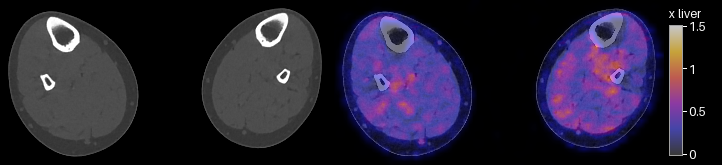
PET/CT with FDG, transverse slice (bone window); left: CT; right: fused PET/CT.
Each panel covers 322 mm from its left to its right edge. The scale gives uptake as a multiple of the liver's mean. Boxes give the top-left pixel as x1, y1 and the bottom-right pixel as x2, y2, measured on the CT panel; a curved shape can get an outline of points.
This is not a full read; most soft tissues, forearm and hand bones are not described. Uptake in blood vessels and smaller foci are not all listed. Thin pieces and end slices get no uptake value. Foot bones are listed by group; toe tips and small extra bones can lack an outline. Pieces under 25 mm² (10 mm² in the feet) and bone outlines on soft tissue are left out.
Lower legs.
Outlined structures:
- Left fibula: x1=277 y1=68 x2=289 y2=82
- Right fibula: x1=40 y1=72 x2=54 y2=90
- Left tibia: x1=255 y1=11 x2=289 y2=47; mean uptake 0.1 times the liver's
- Right tibia: x1=46 y1=15 x2=80 y2=51; mean uptake 0.1 times the liver's